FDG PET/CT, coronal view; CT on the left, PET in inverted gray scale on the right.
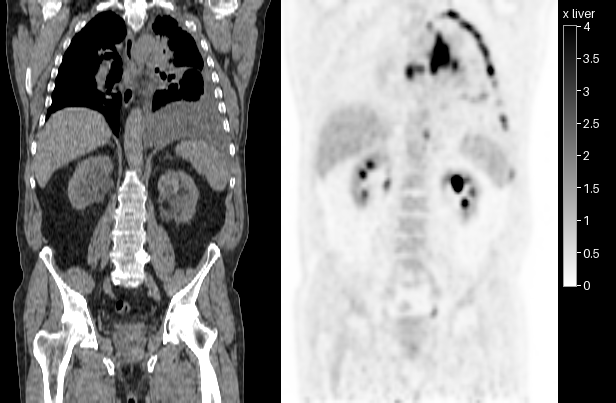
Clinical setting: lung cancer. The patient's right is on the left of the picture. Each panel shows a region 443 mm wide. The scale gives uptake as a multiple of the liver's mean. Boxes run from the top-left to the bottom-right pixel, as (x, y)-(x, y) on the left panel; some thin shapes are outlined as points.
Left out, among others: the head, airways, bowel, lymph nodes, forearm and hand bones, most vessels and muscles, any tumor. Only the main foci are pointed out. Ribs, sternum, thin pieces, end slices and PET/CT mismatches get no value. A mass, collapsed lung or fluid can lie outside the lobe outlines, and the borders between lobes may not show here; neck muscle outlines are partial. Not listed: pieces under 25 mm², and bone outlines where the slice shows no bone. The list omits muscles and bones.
The plane lies in the middle of the trunk.
| Structure | Location | Uptake |
|---|---|---|
| left adrenal gland | (166, 153)-(170, 158) | - |
| right adrenal gland | (108, 141)-(113, 146) | - |
| left kidney | (158, 172)-(198, 224) | mean uptake 2.4 times the liver's |
| right kidney | (68, 156)-(111, 208) | mean uptake 1.3 times the liver's |
| liver | (34, 109)-(110, 186) | here 1.1 times the whole liver's mean |
| right lower lobe | (48, 87)-(121, 133) | mean uptake 0.4 times the liver's |
| right middle lobe | (54, 75)-(96, 90) | - |
| right upper lobe | (56, 12)-(125, 80) | mean uptake 0.3 times the liver's |
| spleen | (176, 141)-(228, 190) | mean uptake 0.9 times the liver's |
| aorta | (124, 109)-(142, 171) and (134, 34)-(155, 65) | mean uptake 0.9 times the liver's |
| left iliac vein | (144, 272)-(159, 299) | mean uptake 0.8 times the liver's |
| right iliac vein | (103, 278)-(109, 290) | - |
Increased uptake in or close to the left kidney lies at (166, 175)-(188, 193), (180, 197)-(187, 208) and (188, 187)-(193, 196); brightest of these: peak above 4 times the liver's mean, the top of the scale. Increased uptake in or close to the right kidney lies at (78, 159)-(94, 177), (81, 191)-(85, 199) and (103, 181)-(107, 186); brightest of these: peak above 4 times the liver's mean, the top of the scale.
An area of increased uptake lies in the chest, left of the midline, next to the aorta, covering (147, 31)-(181, 74); peak above 4 times the liver's mean, the top of the scale. An area of increased uptake lies in the chest, left of the midline, covering (160, 9)-(213, 77); peak above 4 times the liver's mean, the top of the scale. There is a focus of increased uptake in the chest, near the midline (peak above 4 times the liver's mean, the top of the scale), at (123, 62)-(143, 80). There is a focus of increased uptake in the lower chest or upper abdomen, left of the midline, next to a left rib (peak uptake 2.9 times the liver's mean), at (220, 116)-(224, 124). Focal uptake in the lower chest or upper abdomen, left of the midline, next to the aorta, at (144, 134)-(146, 136): peak uptake 2.2 times the liver's mean. A focus of increased uptake lies in the lower neck or upper chest, left of the midline, at (146, 22)-(151, 30); peak uptake 2.0 times the liver's mean.